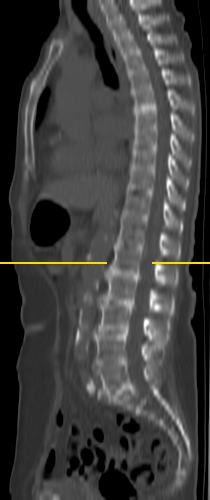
Sagittal CT along the spine; the yellow line, broken over the vertebra, marks the level of the next picture.
The line crosses the L1 vertebral body.
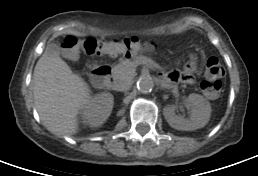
CT, axial slice, soft-tissue window.
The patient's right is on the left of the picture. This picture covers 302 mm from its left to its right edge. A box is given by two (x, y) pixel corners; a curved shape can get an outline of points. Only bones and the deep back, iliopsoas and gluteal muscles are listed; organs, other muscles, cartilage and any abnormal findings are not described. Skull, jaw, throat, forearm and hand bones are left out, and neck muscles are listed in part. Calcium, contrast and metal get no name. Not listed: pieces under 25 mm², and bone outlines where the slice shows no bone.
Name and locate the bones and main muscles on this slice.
[{"structure": "L1 vertebra", "location": "outline (138, 99) (150, 101) (156, 106) (154, 130) (169, 138) (160, 138) (157, 143) (148, 136) (142, 141) (137, 137) (113, 137) (130, 130) (131, 107)"}, {"structure": "left 9th rib", "location": "(224, 55)-(230, 66)"}, {"structure": "left 10th rib", "location": "(230, 88)-(233, 103)"}, {"structure": "left 11th rib", "location": "(210, 125)-(219, 135)"}, {"structure": "right 8th rib", "location": "(36, 44)-(41, 53)"}, {"structure": "right 9th rib", "location": "(26, 74)-(30, 83)"}, {"structure": "right 10th rib", "location": "(33, 110)-(38, 121)"}, {"structure": "right 11th rib", "location": "(65, 137)-(74, 143)"}, {"structure": "right 12th rib", "location": "(90, 137)-(100, 140)"}, {"structure": "left deep back muscles", "location": "(145, 141)-(193, 157)"}, {"structure": "right deep back muscles", "location": "(85, 140)-(137, 155)"}, {"structure": "right psoas", "location": "(117, 118)-(124, 128)"}]